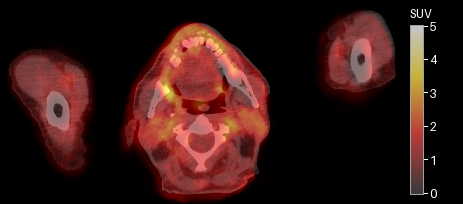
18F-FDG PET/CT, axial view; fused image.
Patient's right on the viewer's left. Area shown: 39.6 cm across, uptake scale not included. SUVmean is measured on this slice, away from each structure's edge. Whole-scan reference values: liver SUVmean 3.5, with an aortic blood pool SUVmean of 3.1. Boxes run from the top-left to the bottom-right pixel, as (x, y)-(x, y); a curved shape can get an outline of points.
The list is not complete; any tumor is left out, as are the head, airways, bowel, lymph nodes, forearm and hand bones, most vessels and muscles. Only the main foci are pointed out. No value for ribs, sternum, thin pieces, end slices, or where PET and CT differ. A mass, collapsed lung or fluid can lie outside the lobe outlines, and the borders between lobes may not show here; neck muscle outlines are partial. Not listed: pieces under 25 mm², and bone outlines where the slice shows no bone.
Level of the upper cervical spine.
[{"structure": "left humerus", "location": "(351, 37)-(371, 80)", "uptake": "SUVmean 0.6"}, {"structure": "right humerus", "location": "(47, 90)-(68, 129)", "uptake": "SUVmean 0.4"}, {"structure": "cervical vertebra", "location": "outline (200, 116) (211, 124) (212, 130) (187, 135) (187, 144) (196, 153) (203, 154) (213, 148) (220, 124) (228, 129) (222, 134) (223, 140) (203, 161) (203, 169) (198, 168) (196, 158) (180, 142) (176, 129) (182, 123) (180, 128) (186, 130)", "uptake": "SUVmean 1.2"}]